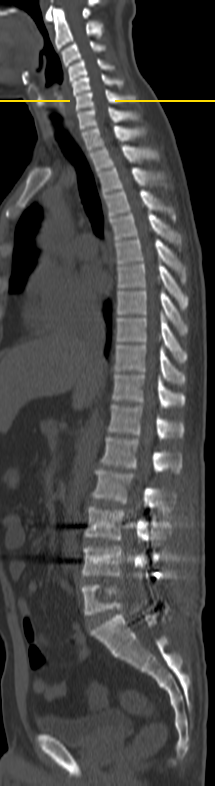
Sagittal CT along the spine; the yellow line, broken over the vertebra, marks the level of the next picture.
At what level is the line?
The line runs through the body of C6.
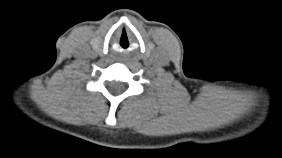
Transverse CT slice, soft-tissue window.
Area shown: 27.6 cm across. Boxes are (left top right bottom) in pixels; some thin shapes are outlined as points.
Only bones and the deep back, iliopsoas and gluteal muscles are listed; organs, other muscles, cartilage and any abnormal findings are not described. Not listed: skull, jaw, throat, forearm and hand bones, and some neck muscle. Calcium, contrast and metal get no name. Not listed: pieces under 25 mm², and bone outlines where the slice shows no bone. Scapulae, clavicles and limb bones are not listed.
On this slice:
C6: outline 111,64 121,64 131,74 141,70 140,76 134,74 130,79 147,81 140,84 140,93 130,94 117,104 112,125 105,122 110,101 101,91 87,88 88,84 97,83 102,74 96,69 91,76 93,66 106,69
Left paraspinal muscles (part): (120 99 146 124)
Right paraspinal muscles (part): (78 95 103 118)